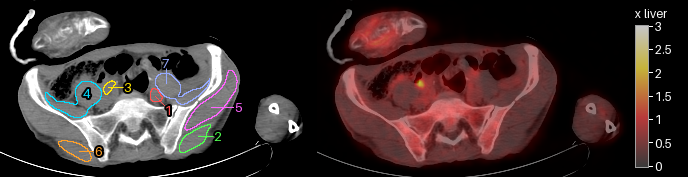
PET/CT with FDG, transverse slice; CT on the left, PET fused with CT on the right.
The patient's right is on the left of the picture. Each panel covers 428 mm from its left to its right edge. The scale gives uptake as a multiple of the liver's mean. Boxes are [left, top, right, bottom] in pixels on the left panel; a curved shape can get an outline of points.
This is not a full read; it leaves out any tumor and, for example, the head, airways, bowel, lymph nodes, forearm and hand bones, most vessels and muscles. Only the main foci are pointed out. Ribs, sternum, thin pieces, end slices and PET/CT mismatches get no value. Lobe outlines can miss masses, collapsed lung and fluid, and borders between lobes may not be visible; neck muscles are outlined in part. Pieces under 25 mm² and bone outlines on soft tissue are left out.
The slice passes through the pelvis.
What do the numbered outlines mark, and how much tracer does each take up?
1: left iliac vein
2: left gluteus maximus, mean uptake 0.3 times the liver's
3: right iliac artery
4: right iliopsoas, mean uptake 0.4 times the liver's
5: left gluteus medius, mean uptake 0.3 times the liver's
6: right gluteus maximus, mean uptake 0.3 times the liver's
7: left iliopsoas, mean uptake 0.3 times the liver's
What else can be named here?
Left iliac artery: [149, 76, 155, 82]
Right iliac vein: [98, 95, 113, 107]
Left deep back muscles: [140, 141, 160, 157]; mean uptake 0.4 times the liver's
Right deep back muscles: [110, 143, 132, 160]; mean uptake 0.4 times the liver's
Right gluteus medius: outline 22,99 28,100 43,112 76,129 83,135 84,140 59,137 40,131 26,118 21,107; mean uptake 0.4 times the liver's
Left ilium: outline 209,45 214,45 221,51 220,82 188,112 175,148 172,152 166,153 161,140 177,108 188,107 194,103 211,82 213,65 212,55 208,50; mean uptake 0.8 times the liver's
Right ilium: outline 34,68 37,70 38,87 46,102 73,120 86,118 87,123 104,138 108,150 106,160 98,159 77,126 35,101 29,92 26,80 27,73; mean uptake 0.9 times the liver's
Sacrum: [87, 98, 175, 140] and [119, 131, 149, 144]; mean uptake 0.9 times the liver's